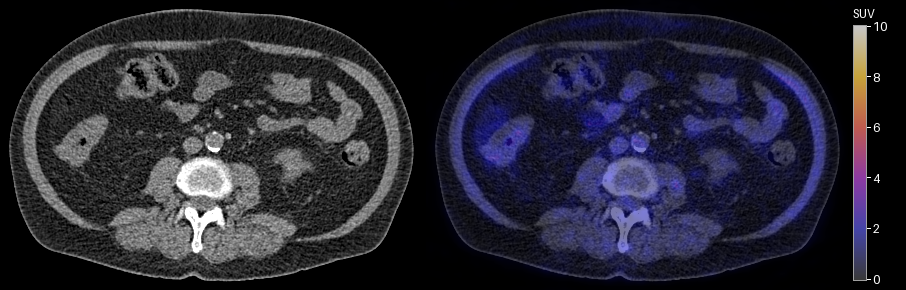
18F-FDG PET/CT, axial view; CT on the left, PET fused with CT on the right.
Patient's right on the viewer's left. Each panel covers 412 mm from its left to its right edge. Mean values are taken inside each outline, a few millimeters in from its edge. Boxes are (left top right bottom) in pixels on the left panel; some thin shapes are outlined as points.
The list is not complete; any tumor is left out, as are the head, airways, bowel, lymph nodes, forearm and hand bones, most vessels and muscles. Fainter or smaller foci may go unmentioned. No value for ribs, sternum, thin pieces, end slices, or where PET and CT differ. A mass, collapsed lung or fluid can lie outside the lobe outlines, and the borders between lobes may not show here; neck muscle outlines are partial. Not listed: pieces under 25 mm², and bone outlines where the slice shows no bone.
Abdominal level.
The left kidney is at (275 148 305 176). Aorta, (205 131 224 150), SUVmean 1.9. Inferior vena cava, (183 137 202 153), SUVmean 1.8. Left deep back muscles, (206 221 277 260), SUVmean 0.9. The right deep back muscles are at (120 218 188 257), SUVmean 0.9. Left psoas, (234 164 257 209), SUVmean 1.2. Right psoas (149 157 177 200): SUVmean 1.1. Vertebrae (parts of two levels), outline 198,161 207,161 208,163 207,161 206,161 205,163 201,163 199,165 199,166 197,167 195,166 193,168 193,169 192,169 190,171 190,173 189,173 187,176 187,178 185,179 185,183 187,184 188,190 190,191 191,193 192,191 199,191 200,190 201,191 205,191 206,193 211,193 213,194 213,195 209,195 208,193 203,193 202,192 197,192 196,193 189,193 188,192 185,192 185,191 181,189 181,188 179,186 178,186 177,184 177,176 178,174 179,174 181,172 181,170 183,169 183,167 185,167 186,165 191,165 192,164 194,164 195,162 197,162 and (221 182 228 192) and (215 207 224 227) and outline 186,208 196,211 198,218 212,210 217,216 217,223 216,220 209,221 200,231 200,249 197,252 192,247 195,233 191,221 186,218 and (175 208 182 220), SUVmean 1.3.